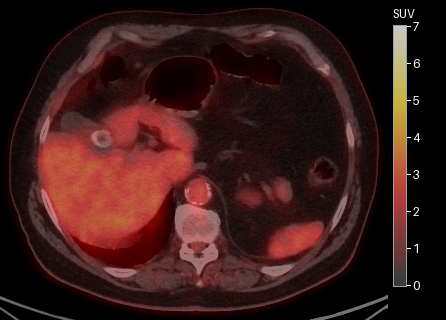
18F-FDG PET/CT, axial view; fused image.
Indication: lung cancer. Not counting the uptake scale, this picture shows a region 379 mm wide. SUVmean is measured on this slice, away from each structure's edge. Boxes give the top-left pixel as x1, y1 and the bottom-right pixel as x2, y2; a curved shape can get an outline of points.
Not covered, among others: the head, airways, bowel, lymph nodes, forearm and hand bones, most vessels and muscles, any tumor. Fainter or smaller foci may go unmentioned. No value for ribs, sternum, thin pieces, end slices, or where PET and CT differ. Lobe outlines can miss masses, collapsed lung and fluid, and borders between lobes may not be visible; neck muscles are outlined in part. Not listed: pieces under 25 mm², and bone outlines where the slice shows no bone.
Lower chest and upper abdomen.
Outlined structures:
- Gallbladder: x1=60 y1=112 x2=98 y2=140; mean SUV 0.9, well below the liver
- Liver: x1=42 y1=104 x2=196 y2=239; mean SUV 2.7
- Lower lobe of the right lung: outline 167,200 172,203 173,217 166,242 143,262 111,264 77,244 81,241 85,245 107,249 130,246 147,233 147,226; mean SUV 1.5, below the liver
- Pancreas: x1=274 y1=178 x2=292 y2=200
- Spleen: x1=268 y1=221 x2=323 y2=257; mean SUV 2.4, similar to the liver
- Stomach with its contents: x1=139 y1=55 x2=218 y2=117; mean SUV 0.5, well below the liver
- Aorta: x1=185 y1=178 x2=210 y2=204; mean SUV 2.4, similar to the liver
- IVC: x1=167 y1=171 x2=172 y2=177
- Portal or splenic vein: x1=262 y1=183 x2=272 y2=197 and x1=148 y1=137 x2=155 y2=144
- Left paraspinal muscles: x1=205 y1=262 x2=254 y2=288; mean SUV 0.9
- Right paraspinal muscles: x1=140 y1=262 x2=193 y2=288; mean SUV 0.8
- Vertebrae (parts of two levels): x1=176 y1=206 x2=216 y2=222 and x1=182 y1=236 x2=213 y2=242 and x1=181 y1=244 x2=191 y2=252 and x1=204 y1=245 x2=215 y2=253 and x1=180 y1=253 x2=217 y2=272
- Right ribs: x1=39 y1=118 x2=48 y2=142 and x1=41 y1=190 x2=61 y2=232 and x1=105 y1=268 x2=136 y2=276
- Left ribs: x1=319 y1=64 x2=328 y2=74 and x1=347 y1=124 x2=353 y2=148 and x1=331 y1=197 x2=346 y2=230 and x1=261 y1=265 x2=291 y2=275